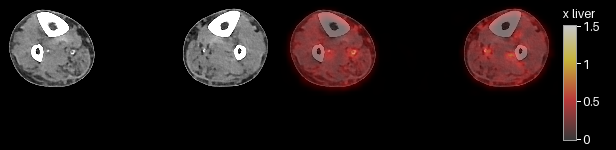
FDG PET/CT, axial view; left: CT; right: fused PET/CT.
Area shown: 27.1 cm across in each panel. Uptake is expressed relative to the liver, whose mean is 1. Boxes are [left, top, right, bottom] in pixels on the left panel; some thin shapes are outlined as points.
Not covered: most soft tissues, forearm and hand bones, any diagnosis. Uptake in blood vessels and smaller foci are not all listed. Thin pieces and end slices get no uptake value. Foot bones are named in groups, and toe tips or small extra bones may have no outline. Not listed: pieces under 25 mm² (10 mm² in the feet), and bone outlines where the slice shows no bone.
Lower legs.
| Structure | Location | Uptake |
|---|---|---|
| left fibula | [234, 44, 246, 60] | - |
| right fibula | [30, 44, 43, 60] | - |
| left tibia | [208, 10, 240, 37] | about 0.1 x liver |
| right tibia | [36, 11, 68, 37] | about 0.1 x liver |